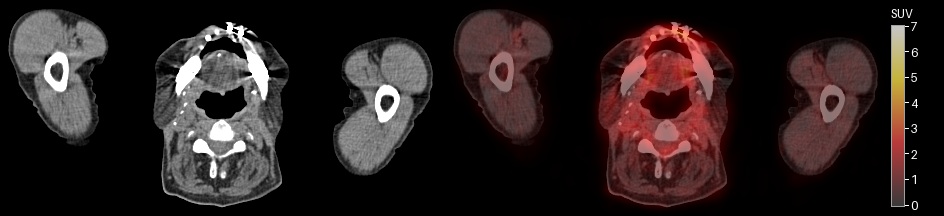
[18F]FDG PET/CT, transverse slice; left: CT; right: fused PET/CT.
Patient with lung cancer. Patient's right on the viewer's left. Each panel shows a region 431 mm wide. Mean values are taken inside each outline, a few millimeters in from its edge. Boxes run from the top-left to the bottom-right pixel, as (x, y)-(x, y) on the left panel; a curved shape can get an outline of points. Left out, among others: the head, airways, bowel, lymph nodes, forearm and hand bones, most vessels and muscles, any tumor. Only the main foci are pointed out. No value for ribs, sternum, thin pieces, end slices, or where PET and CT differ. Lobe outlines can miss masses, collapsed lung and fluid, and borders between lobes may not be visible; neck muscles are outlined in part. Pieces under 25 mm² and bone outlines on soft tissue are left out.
Level of the upper cervical spine.
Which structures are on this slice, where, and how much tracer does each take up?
| Structure | Location | Uptake |
|---|---|---|
| left humerus | (375, 85)-(398, 122) | mean SUV 0.6 |
| right humerus | (44, 51)-(68, 91) | mean SUV 0.8 |
| cervical vertebrae (parts of two levels) | (211, 121)-(231, 140) and (194, 139)-(205, 152) and (234, 141)-(244, 149) and (200, 145)-(211, 155) and (228, 147)-(241, 154) and (209, 161)-(216, 177) and (220, 170)-(225, 177) | - |